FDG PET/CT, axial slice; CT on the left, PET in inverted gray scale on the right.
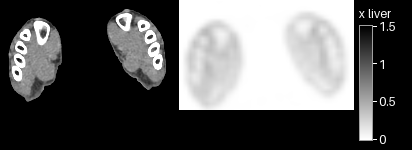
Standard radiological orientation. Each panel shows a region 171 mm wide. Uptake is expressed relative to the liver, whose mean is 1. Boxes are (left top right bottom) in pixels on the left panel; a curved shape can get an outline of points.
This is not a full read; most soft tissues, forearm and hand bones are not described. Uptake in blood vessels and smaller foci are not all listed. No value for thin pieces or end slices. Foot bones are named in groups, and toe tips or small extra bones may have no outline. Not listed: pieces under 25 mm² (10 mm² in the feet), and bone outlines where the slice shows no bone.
The slice passes through the ankles or feet.
The left metatarsal bones are at (136 20 162 69) and (116 13 132 31), mean uptake 0.2 times the liver's. Right metatarsal bones, (12 29 31 81) and (33 20 49 45), mean uptake 0.2 times the liver's.